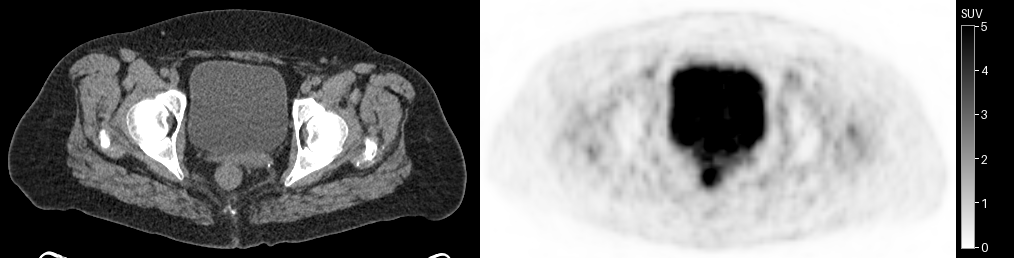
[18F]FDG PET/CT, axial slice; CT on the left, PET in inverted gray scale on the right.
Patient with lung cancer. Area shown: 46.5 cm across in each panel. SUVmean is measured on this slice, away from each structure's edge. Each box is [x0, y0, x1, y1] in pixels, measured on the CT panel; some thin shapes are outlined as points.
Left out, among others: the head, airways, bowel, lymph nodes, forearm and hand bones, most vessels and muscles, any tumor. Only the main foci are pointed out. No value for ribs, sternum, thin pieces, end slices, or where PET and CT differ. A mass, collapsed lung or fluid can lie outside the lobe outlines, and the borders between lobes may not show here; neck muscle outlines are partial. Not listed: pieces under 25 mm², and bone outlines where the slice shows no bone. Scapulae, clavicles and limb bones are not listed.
Pelvis.
Anatomy and uptake:
- Left iliac or femoral artery: [312, 76, 320, 84]
- Right iliac or femoral artery: [159, 68, 168, 77]
- Left iliac or femoral vein: [301, 81, 311, 92]
- Right iliac or femoral vein: [169, 71, 179, 84]
- Left gluteus maximus: outline 393,158 403,159 405,174 385,194 294,220 256,221 252,217 253,208 263,202 369,173; mean SUV 0.7
- Right gluteus maximus: outline 78,145 130,175 182,191 205,208 209,220 195,223 160,207 124,200 87,183 76,175 72,166 73,151; mean SUV 0.7
- Right gluteus medius: [79, 85, 103, 146]; mean SUV 1.0
- Left gluteus minimus: [363, 101, 371, 126]
- Right gluteus minimus: [103, 108, 114, 138]
- Left iliopsoas muscle: [313, 73, 356, 104]; mean SUV 1.0
- Right iliopsoas muscle: [129, 61, 165, 90]; mean SUV 0.8
- Left pelvic bone: [284, 98, 331, 186]; mean SUV 1.2
- Right pelvic bone: [139, 90, 186, 178]; mean SUV 1.0
There is also increased uptake at [191, 68, 283, 162] and [223, 164, 237, 184] (brightest of these: peak above the display maximum of SUV 5).